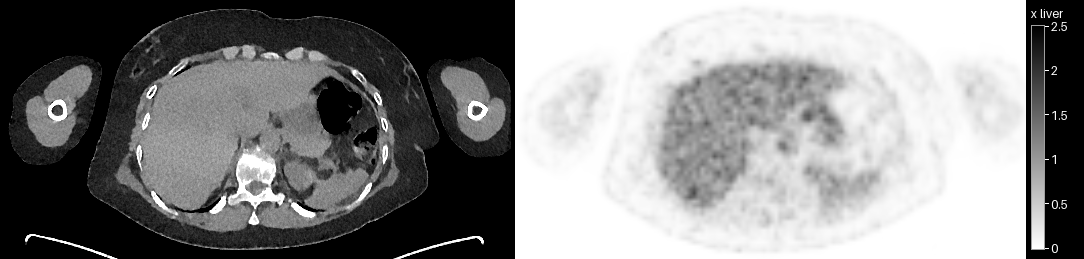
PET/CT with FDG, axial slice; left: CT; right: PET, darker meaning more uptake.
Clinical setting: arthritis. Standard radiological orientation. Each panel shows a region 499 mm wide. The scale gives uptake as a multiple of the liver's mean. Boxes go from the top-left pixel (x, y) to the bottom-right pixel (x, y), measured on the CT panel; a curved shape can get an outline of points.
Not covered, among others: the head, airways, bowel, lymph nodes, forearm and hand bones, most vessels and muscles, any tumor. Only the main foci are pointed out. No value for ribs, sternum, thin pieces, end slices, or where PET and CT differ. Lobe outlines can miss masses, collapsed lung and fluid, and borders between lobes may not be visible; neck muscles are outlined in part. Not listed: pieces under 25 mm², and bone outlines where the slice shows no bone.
Abdomen.
[{"structure": "left kidney", "location": "(284, 160) to (317, 189)"}, {"structure": "liver", "location": "(143, 61) to (330, 209)", "uptake": "mean uptake on this slice 1.1 times the whole liver's mean"}, {"structure": "spleen", "location": "(307, 169) to (366, 208)", "uptake": "about 0.7 x liver"}, {"structure": "stomach with its contents", "location": "(284, 94) to (330, 156)", "uptake": "about 0.9 x liver"}, {"structure": "aorta", "location": "(260, 131) to (279, 151)", "uptake": "about 0.9 x liver"}, {"structure": "IVC", "location": "(237, 129) to (245, 134)"}, {"structure": "portal or splenic vein", "location": "(323, 158) to (336, 168)"}, {"structure": "left paraspinal muscles", "location": "(259, 204) to (304, 226)", "uptake": "about 0.3 x liver"}, {"structure": "right paraspinal muscles", "location": "(207, 204) to (249, 228)", "uptake": "about 0.3 x liver"}, {"structure": "left humerus", "location": "(469, 100) to (488, 120)", "uptake": "about 0.1 x liver"}, {"structure": "right humerus", "location": "(48, 100) to (67, 120)", "uptake": "about 0.1 x liver"}, {"structure": "vertebrae (parts of two levels)", "location": "(228, 157) to (282, 206) and (249, 213) to (257, 223)"}, {"structure": "right ribs", "location": "(170, 62) to (184, 74) and (146, 85) to (156, 97) and (142, 113) to (149, 128) and (137, 145) to (141, 166) and (151, 190) to (176, 214) and (210, 195) to (230, 212)"}, {"structure": "left ribs", "location": "(353, 70) to (364, 83) and (374, 93) to (381, 103) and (382, 118) to (387, 131) and (384, 145) to (387, 163) and (348, 182) to (372, 208) and (289, 201) to (315, 217)"}]